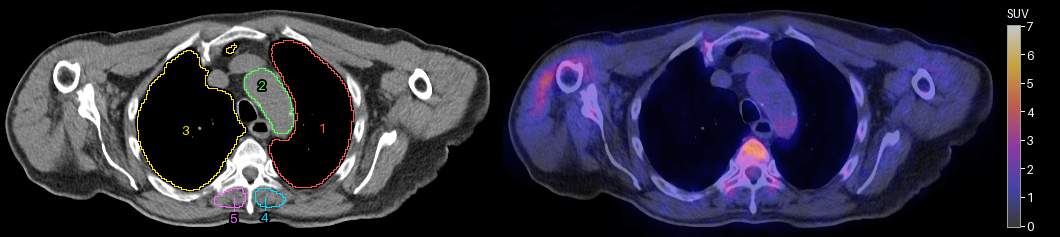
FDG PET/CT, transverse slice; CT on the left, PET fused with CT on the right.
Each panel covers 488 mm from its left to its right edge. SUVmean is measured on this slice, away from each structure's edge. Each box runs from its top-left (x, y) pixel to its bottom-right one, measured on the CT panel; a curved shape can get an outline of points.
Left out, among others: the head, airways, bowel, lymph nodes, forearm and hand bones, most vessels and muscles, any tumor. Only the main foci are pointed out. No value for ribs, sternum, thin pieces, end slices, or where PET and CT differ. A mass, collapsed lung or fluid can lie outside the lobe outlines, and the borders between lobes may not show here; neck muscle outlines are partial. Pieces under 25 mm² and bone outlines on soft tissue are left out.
Chest.
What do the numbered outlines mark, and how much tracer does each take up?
1: left upper lobe, SUVmean about 0.4
2: aorta, SUVmean about 1.4
3: right upper lobe, SUVmean about 0.4
4: left deep back muscles, SUVmean about 1.1
5: right deep back muscles, SUVmean about 1.1
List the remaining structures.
Left humerus: (409, 68) to (431, 99); SUVmean about 1.4
Right humerus: (53, 60) to (80, 92); SUVmean about 1.7
Left scapula: outline (391, 131) (395, 132) (393, 142) (380, 149) (369, 179) (360, 189) (355, 191) (371, 169) (382, 134)
Right scapula: outline (87, 84) (93, 90) (103, 146) (109, 158) (133, 179) (135, 187) (124, 172) (108, 161) (100, 147) (97, 127) (79, 112) (77, 92); SUVmean about 1.9
Sternum: outline (234, 26) (251, 28) (264, 36) (243, 36) (211, 44) (207, 56) (203, 43) (210, 43)
Vertebrae (parts of two levels): (232, 139) to (265, 166) and (252, 165) to (282, 189) and outline (238, 167) (242, 167) (240, 173) (248, 186) (237, 184) (228, 187) (223, 192) (218, 192) (218, 187) (224, 180) (233, 176) and (248, 191) to (251, 212); SUVmean about 3.9
Right ribs: (166, 40) to (190, 59) and (129, 99) to (137, 119) and (129, 137) to (139, 158) and (208, 160) to (234, 188) and outline (149, 176) (162, 180) (178, 194) (199, 194) (199, 196) (193, 199) (178, 199) (166, 195) (152, 184)
Left ribs: (283, 28) to (310, 46) and (348, 76) to (359, 104) and (355, 120) to (362, 141) and (337, 156) to (354, 179) and (266, 160) to (276, 176)
A focus of increased uptake lies in the right arm or shoulder, at (35, 70) to (52, 103); peak SUV 3.9 in this picture.